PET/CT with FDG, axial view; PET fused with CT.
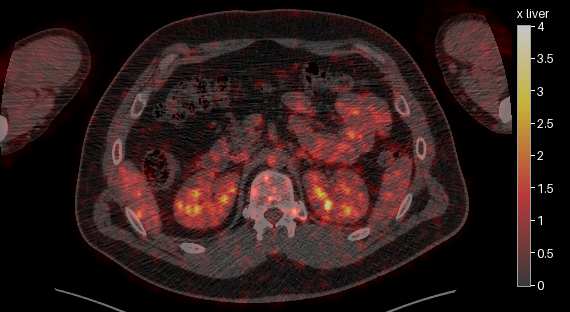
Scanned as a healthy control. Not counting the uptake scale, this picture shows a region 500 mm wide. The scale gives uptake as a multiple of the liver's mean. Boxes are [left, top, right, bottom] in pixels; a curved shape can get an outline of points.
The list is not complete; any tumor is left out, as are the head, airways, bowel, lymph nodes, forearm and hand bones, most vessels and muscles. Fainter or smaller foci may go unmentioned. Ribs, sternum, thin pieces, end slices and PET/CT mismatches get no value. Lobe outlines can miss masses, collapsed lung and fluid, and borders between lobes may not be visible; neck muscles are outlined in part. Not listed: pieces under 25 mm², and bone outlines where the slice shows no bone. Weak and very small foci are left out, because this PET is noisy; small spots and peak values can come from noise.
The slice passes through the abdomen.
[{"structure": "left adrenal gland", "location": "[296, 152, 311, 164]"}, {"structure": "left kidney", "location": "[302, 169, 367, 223]", "uptake": "mean uptake 1.3 times the liver's"}, {"structure": "right kidney", "location": "[173, 172, 237, 228]", "uptake": "mean uptake 1.4 times the liver's"}, {"structure": "liver", "location": "[121, 158, 165, 234]", "uptake": "mean uptake on this slice 0.9 times the whole liver's mean"}, {"structure": "pancreas", "location": "[218, 118, 258, 151]", "uptake": "mean uptake 0.2 times the liver's"}, {"structure": "spleen", "location": "[368, 154, 412, 227]", "uptake": "mean uptake 0.7 times the liver's"}, {"structure": "aorta", "location": "[265, 148, 286, 168]", "uptake": "mean uptake 0.7 times the liver's"}, {"structure": "inferior vena cava", "location": "[235, 151, 251, 162]"}, {"structure": "left deep back muscles", "location": "[283, 227, 348, 265]", "uptake": "mean uptake 0.1 times the liver's"}, {"structure": "right deep back muscles", "location": "[198, 232, 271, 274]", "uptake": "mean uptake 0.2 times the liver's"}, {"structure": "left humerus", "location": "[499, 97, 511, 122]"}, {"structure": "right humerus", "location": "[0, 115, 7, 141]"}, {"structure": "vertebra", "location": "[249, 169, 296, 239]", "uptake": "mean uptake 0.7 times the liver's"}, {"structure": "right ribs", "location": "[132, 93, 145, 115] and [112, 138, 120, 163] and [126, 207, 145, 234] and [243, 208, 248, 217] and [180, 243, 203, 252]"}, {"structure": "left ribs", "location": "[395, 96, 408, 114] and [417, 136, 425, 157] and [397, 193, 411, 217] and [296, 202, 306, 219] and [349, 227, 370, 239]"}]
Increased uptake in or close to the left kidney lies at [314, 186, 325, 197], [324, 199, 331, 210] and [344, 206, 350, 214]; brightest of these: peak over 4 x liver, where the scale ends. On PET there is increased uptake at [186, 205, 190, 213], [193, 205, 199, 213] and [220, 195, 227, 202], in or next to the right kidney (brightest of these: peak uptake 2.9 times the liver's mean).